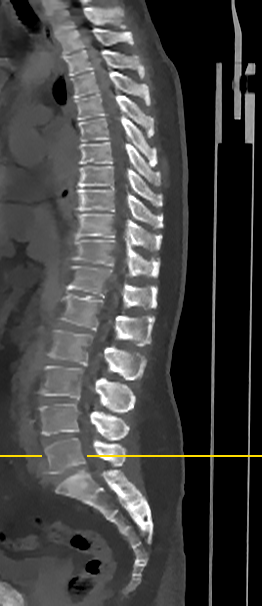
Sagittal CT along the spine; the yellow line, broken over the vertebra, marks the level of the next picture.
The line crosses the L5 vertebral body.
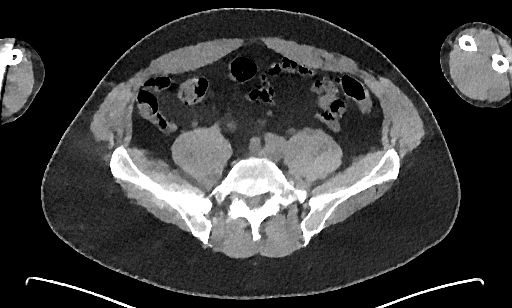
Axial CT, soft-tissue window.
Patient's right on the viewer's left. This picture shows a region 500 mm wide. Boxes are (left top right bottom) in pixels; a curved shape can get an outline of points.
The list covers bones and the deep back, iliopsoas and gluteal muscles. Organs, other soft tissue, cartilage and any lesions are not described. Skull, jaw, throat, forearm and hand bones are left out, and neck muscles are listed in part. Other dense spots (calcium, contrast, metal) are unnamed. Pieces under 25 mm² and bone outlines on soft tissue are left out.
[{"structure": "L5 vertebra", "location": "outline 252,159 272,163 293,188 303,193 303,198 293,199 287,204 276,201 277,213 261,220 257,226 257,239 253,239 249,220 243,216 233,218 232,213 239,202 249,213 258,213 265,203 275,198 275,191 252,196 232,189 227,190 220,201 213,193 236,163"}, {"structure": "left ilium", "location": "outline 390,148 395,148 400,156 397,178 379,182 339,202 321,229 304,245 301,222 312,209 313,199 347,190 360,182 378,166"}, {"structure": "right ilium", "location": "outline 120,145 135,167 163,190 194,196 201,215 211,223 208,237 211,247 193,235 186,220 171,204 134,182 112,175 110,154"}, {"structure": "sacrum", "location": "(195 196 212 212)"}, {"structure": "left deep back muscles", "location": "(263 217 299 254)"}, {"structure": "right deep back muscles", "location": "(214 214 250 254)"}, {"structure": "left gluteus medius", "location": "outline 380,183 388,185 384,196 342,221 329,224 329,217 338,206"}, {"structure": "right gluteus medius", "location": "outline 123,183 136,186 173,208 182,218 183,227 167,222 127,197 121,191"}, {"structure": "left psoas", "location": "(283 131 339 180)"}, {"structure": "left iliacus", "location": "outline 375,149 380,149 380,156 368,173 336,190 321,190 323,183 347,171 358,158"}, {"structure": "right iliopsoas", "location": "(131 129 228 190)"}]